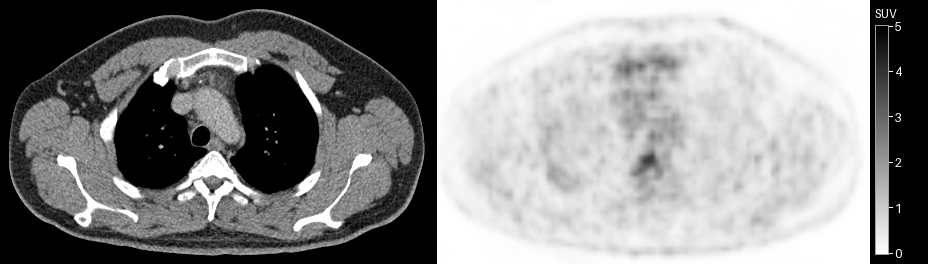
FDG PET/CT, transverse slice; left: CT; right: PET, darker meaning more uptake.
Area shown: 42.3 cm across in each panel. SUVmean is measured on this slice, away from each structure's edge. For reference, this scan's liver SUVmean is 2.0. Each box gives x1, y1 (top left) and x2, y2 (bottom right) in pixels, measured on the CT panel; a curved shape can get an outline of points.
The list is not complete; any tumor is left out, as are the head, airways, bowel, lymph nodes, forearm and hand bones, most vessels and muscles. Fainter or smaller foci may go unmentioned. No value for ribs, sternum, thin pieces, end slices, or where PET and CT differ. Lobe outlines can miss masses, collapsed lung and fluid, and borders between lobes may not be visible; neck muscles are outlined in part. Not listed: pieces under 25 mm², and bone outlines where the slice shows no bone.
Chest.
[{"structure": "left lower lobe", "location": "x1=257 y1=181 x2=293 y2=191"}, {"structure": "left upper lobe", "location": "x1=231 y1=67 x2=318 y2=187", "uptake": "SUVmean 0.7, well below the liver"}, {"structure": "right upper lobe", "location": "x1=115 y1=80 x2=205 y2=188", "uptake": "SUVmean 0.8, below the liver"}, {"structure": "aorta", "location": "x1=196 y1=89 x2=238 y2=140", "uptake": "SUVmean 1.5, below the liver"}, {"structure": "left deep back muscles", "location": "x1=219 y1=198 x2=255 y2=224", "uptake": "SUVmean 0.6"}, {"structure": "right deep back muscles", "location": "x1=169 y1=197 x2=207 y2=224", "uptake": "SUVmean 0.8"}, {"structure": "left scapula", "location": "outline 360,154 370,155 370,161 352,172 346,190 330,210 331,219 339,222 339,225 314,221 296,230 295,224 300,219 319,214 333,203 345,188 353,162", "uptake": "SUVmean 1.0"}, {"structure": "right scapula", "location": "outline 59,155 73,158 80,183 92,199 113,209 128,210 136,218 134,220 121,211 96,208 88,224 79,223 75,216 85,210 87,201 73,174 58,163", "uptake": "SUVmean 0.7"}, {"structure": "sternum", "location": "x1=180 y1=48 x2=246 y2=75"}, {"structure": "vertebrae (parts of two levels)", "location": "x1=196 y1=151 x2=230 y2=176 and x1=194 y1=181 x2=208 y2=191 and x1=217 y1=181 x2=231 y2=190 and outline 231,188 227,193 219,197 213,216 209,219 208,200 199,189 209,195 213,195 216,191 and x1=179 y1=192 x2=193 y2=199 and x1=234 y1=195 x2=245 y2=202", "uptake": "SUVmean 2.9"}, {"structure": "right ribs", "location": "x1=154 y1=60 x2=170 y2=85 and x1=100 y1=112 x2=116 y2=142 and x1=176 y1=171 x2=196 y2=189 and x1=115 y1=178 x2=141 y2=196"}, {"structure": "left ribs", "location": "x1=297 y1=72 x2=319 y2=113 and x1=230 y1=171 x2=259 y2=200 and x1=296 y1=172 x2=319 y2=194"}]